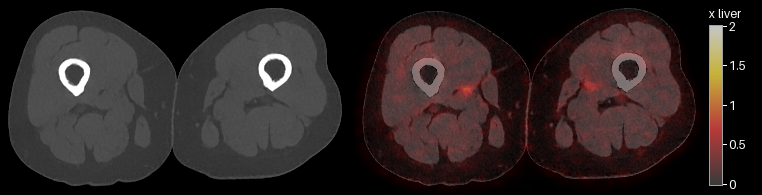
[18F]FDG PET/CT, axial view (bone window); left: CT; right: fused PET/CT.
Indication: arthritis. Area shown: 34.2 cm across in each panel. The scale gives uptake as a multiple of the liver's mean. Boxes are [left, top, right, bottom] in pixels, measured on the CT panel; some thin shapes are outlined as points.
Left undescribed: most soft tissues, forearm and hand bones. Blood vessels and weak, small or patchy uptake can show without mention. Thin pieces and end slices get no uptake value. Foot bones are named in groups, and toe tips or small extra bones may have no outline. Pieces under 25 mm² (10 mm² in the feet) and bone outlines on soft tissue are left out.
Thighs.
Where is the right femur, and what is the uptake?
At [57, 56, 90, 96]; mean uptake 0.1 times the liver's.
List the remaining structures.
Left femur: [258, 51, 292, 90]; mean uptake 0.1 times the liver's